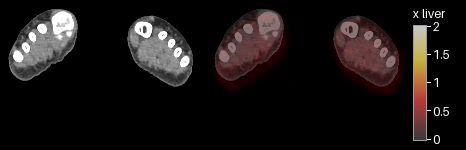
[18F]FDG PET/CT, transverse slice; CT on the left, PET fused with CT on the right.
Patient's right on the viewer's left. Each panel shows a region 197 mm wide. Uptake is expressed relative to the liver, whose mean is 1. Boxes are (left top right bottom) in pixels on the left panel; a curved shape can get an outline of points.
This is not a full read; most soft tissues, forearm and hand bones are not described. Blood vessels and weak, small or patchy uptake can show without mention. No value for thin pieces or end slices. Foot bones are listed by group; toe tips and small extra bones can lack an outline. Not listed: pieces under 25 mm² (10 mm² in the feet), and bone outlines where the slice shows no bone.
Ankle or foot level.
[{"structure": "left metatarsal bones", "location": "(135 21 152 38) and (168 39 181 57) and (180 56 188 66) and (158 31 166 39)", "uptake": "mean uptake 0.1 times the liver's"}, {"structure": "right metatarsal bones", "location": "(52 12 72 38) and (13 42 29 62) and (37 24 46 33) and (29 32 36 41)", "uptake": "mean uptake 0.1 times the liver's"}]